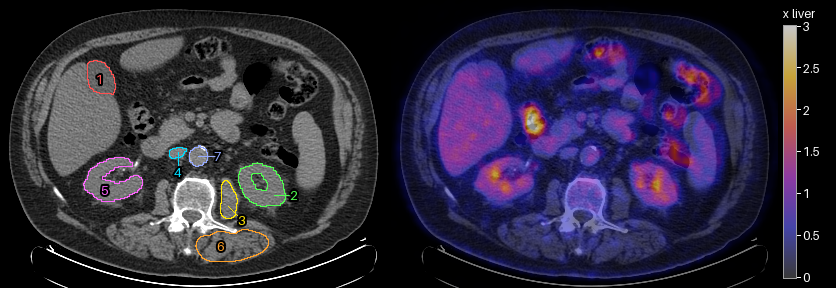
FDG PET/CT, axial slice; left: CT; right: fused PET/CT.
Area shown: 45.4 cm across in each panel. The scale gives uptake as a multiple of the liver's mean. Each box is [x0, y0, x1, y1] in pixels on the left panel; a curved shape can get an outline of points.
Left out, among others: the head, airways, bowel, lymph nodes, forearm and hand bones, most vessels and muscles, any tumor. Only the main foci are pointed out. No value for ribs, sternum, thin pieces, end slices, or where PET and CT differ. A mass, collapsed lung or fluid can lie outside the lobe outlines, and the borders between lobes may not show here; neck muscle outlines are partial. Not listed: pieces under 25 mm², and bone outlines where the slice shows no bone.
Abdomen.
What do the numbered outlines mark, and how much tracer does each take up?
1: gallbladder, mean uptake 0.8 times the liver's
2: left kidney, mean uptake 1.3 times the liver's
3: left psoas, mean uptake 0.4 times the liver's
4: inferior vena cava
5: right kidney, mean uptake 1.3 times the liver's
6: left deep back muscles, mean uptake 0.3 times the liver's
7: aorta, mean uptake 0.9 times the liver's
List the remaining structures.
Liver: [47, 62, 120, 175] and [120, 35, 184, 71]; mean uptake on this slice 1.0 times the whole liver's mean
Pancreas: [158, 112, 192, 143]; mean uptake 0.7 times the liver's
Spleen: [293, 111, 325, 188]; mean uptake 0.7 times the liver's
Right deep back muscles: [111, 226, 182, 258]; mean uptake 0.3 times the liver's
Right psoas: [155, 182, 168, 213]; mean uptake 0.4 times the liver's
Vertebrae (parts of two levels): outline 186,178 208,182 213,190 209,211 211,218 234,229 234,232 218,227 206,230 200,225 193,226 202,214 189,208 181,212 188,225 181,222 169,231 169,221 155,223 174,212 175,190 and [176, 225, 182, 230]; mean uptake 0.7 times the liver's
Right rib: [54, 188, 63, 199]
On PET there is increased uptake at [262, 179, 268, 190], in or next to the left kidney (peak uptake 2.5 times the liver's mean). Increased uptake in or close to the right kidney lies at [101, 170, 107, 179]; peak uptake 2.4 times the liver's mean.
There is increased uptake at [135, 108, 151, 133] (peak above 3 times the liver's mean, the top of the scale).